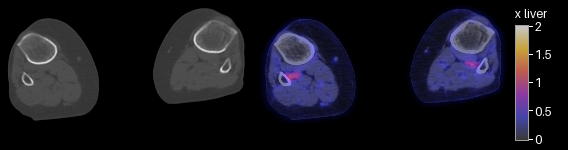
PET/CT with FDG, transverse slice (bone window); CT on the left, PET fused with CT on the right.
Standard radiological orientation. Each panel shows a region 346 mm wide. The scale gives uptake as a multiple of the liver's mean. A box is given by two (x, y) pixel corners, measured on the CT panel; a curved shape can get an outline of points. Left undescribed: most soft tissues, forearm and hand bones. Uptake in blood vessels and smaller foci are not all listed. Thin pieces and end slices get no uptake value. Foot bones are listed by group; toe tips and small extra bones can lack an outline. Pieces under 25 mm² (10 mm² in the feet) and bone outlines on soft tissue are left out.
The slice passes through the lower legs.
On this slice:
Left fibula: (219, 58)-(231, 73)
Right fibula: (22, 72)-(33, 86)
Left tibia: (193, 20)-(236, 53); mean uptake 0.1 times the liver's
Right tibia: (17, 33)-(57, 64); mean uptake 0.1 times the liver's